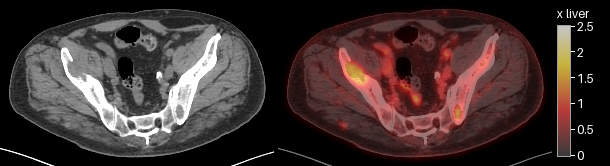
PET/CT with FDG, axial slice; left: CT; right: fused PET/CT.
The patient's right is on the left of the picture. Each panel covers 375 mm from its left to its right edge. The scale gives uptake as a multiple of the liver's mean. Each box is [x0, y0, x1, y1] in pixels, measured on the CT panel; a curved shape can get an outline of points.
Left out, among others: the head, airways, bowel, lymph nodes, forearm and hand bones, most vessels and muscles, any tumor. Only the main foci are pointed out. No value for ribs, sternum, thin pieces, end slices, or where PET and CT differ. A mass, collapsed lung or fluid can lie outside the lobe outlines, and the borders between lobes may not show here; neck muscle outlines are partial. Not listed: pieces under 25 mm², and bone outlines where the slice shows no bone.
Pelvic level.
Left iliac artery at [165, 49, 172, 56]. Right iliac artery: [95, 43, 112, 54]. Left iliac vein: [164, 64, 172, 78]. The right iliac vein is at [103, 56, 115, 77], mean uptake 0.9 times the liver's. Left deep back muscles [153, 132, 167, 144]: mean uptake 0.3 times the liver's. Right deep back muscles, [125, 136, 144, 147], mean uptake 0.4 times the liver's. Left gluteus maximus outline 235,98 239,103 234,110 218,122 193,135 181,135 183,128 196,117: mean uptake 0.2 times the liver's. Right gluteus maximus, outline 33,101 64,107 73,114 105,127 111,132 115,142 107,144 79,134 39,112 33,106, mean uptake 0.2 times the liver's. Left gluteus medius, outline 237,44 241,46 245,56 242,84 236,91 197,107 196,101 209,82 230,67 233,49, mean uptake 0.2 times the liver's. Right gluteus medius outline 32,57 38,59 39,66 60,89 86,106 88,111 79,110 64,102 39,99 34,94 31,75 27,67 27,60: mean uptake 0.3 times the liver's. Left gluteus minimus, [202, 38, 232, 82], mean uptake 0.2 times the liver's. Right gluteus minimus, outline 49,50 55,52 62,73 76,86 82,96 67,90 51,74 44,61, mean uptake 0.3 times the liver's. Left iliopsoas, [172, 27, 214, 71], mean uptake 0.3 times the liver's. Right iliopsoas [59, 39, 100, 76]: mean uptake 0.4 times the liver's. Left ilium outline 217,34 219,38 215,48 214,65 198,80 184,121 181,124 176,123 172,101 173,90 182,75 203,56 208,40: mean uptake 0.7 times the liver's. Right ilium outline 62,48 67,49 72,61 81,71 99,82 105,101 113,109 111,126 107,127 104,124 96,107 67,76 61,59: mean uptake 0.9 times the liver's. Sacrum, outline 170,92 174,122 169,131 159,129 152,133 148,136 147,144 144,136 135,134 122,136 114,129 115,109 126,118 127,127 134,129 135,123 128,118 158,114 167,106, mean uptake 0.4 times the liver's.